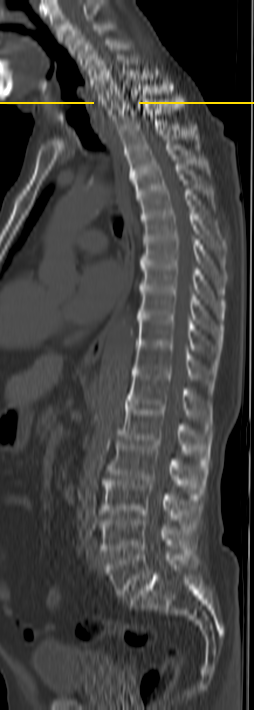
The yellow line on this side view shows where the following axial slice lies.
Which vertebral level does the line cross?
The slice is at C7.
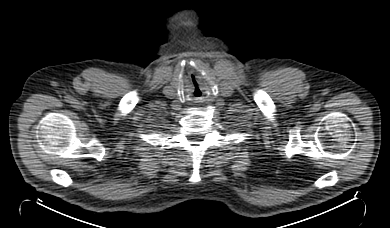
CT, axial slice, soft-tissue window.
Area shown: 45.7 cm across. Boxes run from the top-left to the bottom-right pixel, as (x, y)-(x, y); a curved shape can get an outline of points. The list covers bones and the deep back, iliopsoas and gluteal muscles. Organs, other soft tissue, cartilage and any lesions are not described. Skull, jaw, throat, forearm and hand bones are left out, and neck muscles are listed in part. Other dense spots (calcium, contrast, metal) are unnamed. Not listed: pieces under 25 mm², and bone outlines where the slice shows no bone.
C7: (179, 110)-(212, 131). Part of T1 at outline (182, 130) (185, 131) (186, 140) (195, 146) (213, 132) (228, 139) (226, 144) (209, 145) (204, 150) (199, 160) (197, 181) (190, 181) (194, 172) (191, 150) (178, 145) (162, 147) (163, 141) (181, 134). Left rib 1 at (227, 133)-(244, 142). Right rib 1 at (141, 134)-(166, 147). The left clavicle is at (256, 91)-(275, 121). Right clavicle at (118, 93)-(136, 116). Left humerus: (313, 113)-(356, 160). The right humerus is at (36, 112)-(76, 156). The left scapula is at (284, 129)-(322, 158) and (316, 171)-(338, 186). The right scapula is at (63, 138)-(105, 159) and (50, 169)-(70, 185). The left paraspinal muscles are at (204, 149)-(227, 176). Right paraspinal muscles at (164, 150)-(190, 175).